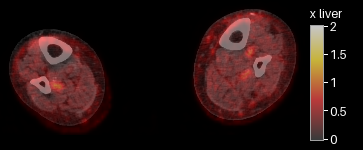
FDG PET/CT, transverse slice; fused image.
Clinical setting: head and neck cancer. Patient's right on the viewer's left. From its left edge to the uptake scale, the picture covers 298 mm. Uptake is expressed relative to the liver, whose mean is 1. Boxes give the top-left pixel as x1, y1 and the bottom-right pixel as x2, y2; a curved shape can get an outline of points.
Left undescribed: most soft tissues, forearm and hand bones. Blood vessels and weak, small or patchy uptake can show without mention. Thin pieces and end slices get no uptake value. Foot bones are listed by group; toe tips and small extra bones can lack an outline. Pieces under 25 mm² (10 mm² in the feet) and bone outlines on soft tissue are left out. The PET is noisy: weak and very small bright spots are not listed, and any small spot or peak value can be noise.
Lower legs.
[{"structure": "left fibula", "location": "x1=253 y1=55 x2=270 y2=77", "uptake": "mean uptake 0.2 times the liver's"}, {"structure": "right fibula", "location": "x1=31 y1=76 x2=50 y2=93"}, {"structure": "left tibia", "location": "x1=219 y1=17 x2=250 y2=51", "uptake": "mean uptake 0.2 times the liver's"}, {"structure": "right tibia", "location": "x1=38 y1=36 x2=71 y2=64", "uptake": "mean uptake 0.2 times the liver's"}]